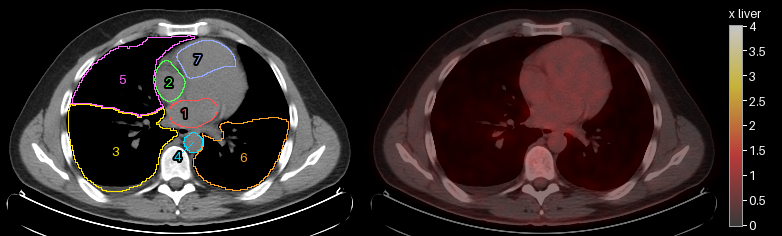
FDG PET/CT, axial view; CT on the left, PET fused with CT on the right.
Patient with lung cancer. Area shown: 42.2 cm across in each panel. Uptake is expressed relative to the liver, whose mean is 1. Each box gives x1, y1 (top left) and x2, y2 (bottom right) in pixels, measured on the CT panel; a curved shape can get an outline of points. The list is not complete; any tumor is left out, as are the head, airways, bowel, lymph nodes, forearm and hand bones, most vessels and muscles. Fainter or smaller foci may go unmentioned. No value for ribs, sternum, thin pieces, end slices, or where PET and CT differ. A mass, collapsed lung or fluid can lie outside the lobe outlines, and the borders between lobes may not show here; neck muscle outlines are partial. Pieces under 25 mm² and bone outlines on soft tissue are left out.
Thoracic level.
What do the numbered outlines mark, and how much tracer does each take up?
1: left atrium, mean uptake 0.6 times the liver's
2: right atrium, mean uptake 0.6 times the liver's
3: right lower lobe, mean uptake 0.3 times the liver's
4: aorta, mean uptake 0.6 times the liver's
5: right middle lobe, mean uptake 0.2 times the liver's
6: left lower lobe, mean uptake 0.3 times the liver's
7: right ventricle, mean uptake 0.6 times the liver's
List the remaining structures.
Left upper lobe: x1=229 y1=45 x2=288 y2=122; mean uptake 0.3 times the liver's
Right upper lobe: x1=122 y1=39 x2=145 y2=47
Myocardium: x1=203 y1=67 x2=245 y2=112; mean uptake 0.6 times the liver's
Left ventricle: x1=198 y1=80 x2=234 y2=106; mean uptake 0.7 times the liver's
Left deep back muscles: x1=181 y1=194 x2=219 y2=213; mean uptake 0.2 times the liver's
Right deep back muscles: x1=132 y1=195 x2=172 y2=214; mean uptake 0.2 times the liver's
Left scapula: outline 323,146 323,151 314,163 306,165 293,175 282,180 285,174 300,168 311,154
Right scapula: outline 33,144 35,144 60,171 65,173 67,178 64,178 48,163 40,160 35,153 32,146
Sternum: x1=165 y1=23 x2=199 y2=35
Vertebrae (parts of two levels): x1=161 y1=146 x2=189 y2=180 and x1=160 y1=185 x2=168 y2=189 and x1=158 y1=187 x2=194 y2=203; mean uptake 0.7 times the liver's
Right ribs: x1=75 y1=58 x2=93 y2=79 and x1=61 y1=91 x2=70 y2=114 and x1=62 y1=134 x2=70 y2=163 and outline 81,179 102,194 106,200 99,201 89,195 81,186
Left ribs: x1=271 y1=64 x2=285 y2=90 and x1=290 y1=107 x2=296 y2=127 and x1=279 y1=142 x2=291 y2=169 and x1=239 y1=181 x2=270 y2=199